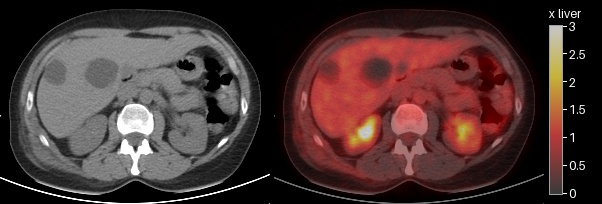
PET/CT with FDG, transverse slice; CT on the left, PET fused with CT on the right.
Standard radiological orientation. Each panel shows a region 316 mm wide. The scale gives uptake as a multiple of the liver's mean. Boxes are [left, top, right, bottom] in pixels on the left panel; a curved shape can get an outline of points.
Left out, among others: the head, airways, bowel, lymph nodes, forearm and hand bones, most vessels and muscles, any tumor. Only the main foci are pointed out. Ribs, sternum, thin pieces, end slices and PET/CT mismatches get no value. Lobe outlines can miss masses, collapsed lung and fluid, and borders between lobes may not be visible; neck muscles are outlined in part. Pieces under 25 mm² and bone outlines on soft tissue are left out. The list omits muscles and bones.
Abdominal level.
Left kidney [168, 113, 207, 153]: about 1.2 x liver. Right kidney [69, 114, 106, 154]: about 2.1 x liver. Liver, [37, 35, 205, 138], mean uptake on this slice 1.1 times the whole liver's mean. Pancreas, [133, 68, 180, 92], about 0.7 x liver. Stomach with its contents [174, 55, 204, 80]: about 0.5 x liver. Aorta: [140, 89, 153, 103]. The IVC is at [117, 84, 136, 98], about 0.8 x liver.
Increased uptake in or close to the left kidney lies at [185, 126, 191, 136]; up to 2.6 x liver. On PET there is increased uptake at [84, 120, 99, 139], in or next to the right kidney (peak above the display maximum of 3 x liver).